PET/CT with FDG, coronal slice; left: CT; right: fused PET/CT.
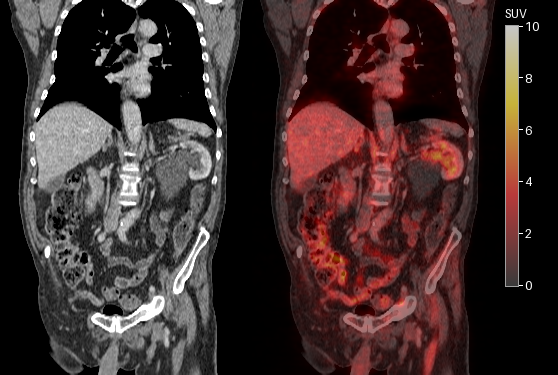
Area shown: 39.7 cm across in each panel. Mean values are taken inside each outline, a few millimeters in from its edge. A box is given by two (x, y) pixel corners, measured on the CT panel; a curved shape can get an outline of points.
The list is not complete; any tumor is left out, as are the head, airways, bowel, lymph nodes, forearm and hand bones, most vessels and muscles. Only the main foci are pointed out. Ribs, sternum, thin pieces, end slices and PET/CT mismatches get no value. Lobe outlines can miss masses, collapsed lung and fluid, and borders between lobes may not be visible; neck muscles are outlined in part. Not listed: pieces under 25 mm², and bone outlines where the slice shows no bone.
The plane lies in the middle of the trunk.
| Structure | Location | Uptake |
|---|---|---|
| left adrenal gland | (148, 133)-(156, 153) | - |
| right adrenal gland | (101, 133)-(112, 151) | - |
| gallbladder | (48, 178)-(62, 188) | - |
| left kidney | (180, 141)-(211, 179) | SUVmean 3.8 |
| right kidney | (85, 193)-(94, 213) | - |
| liver | (35, 105)-(111, 188) | SUVmean 3.0 |
| left lower lobe | (137, 77)-(215, 130) | SUVmean 0.4 |
| right lower lobe | (37, 64)-(121, 128) | SUVmean 0.6 |
| right middle lobe | (65, 58)-(94, 66) | - |
| left upper lobe | (138, 0)-(202, 85) | SUVmean 0.5 |
| right upper lobe | (55, 0)-(135, 66) | SUVmean 0.5 |
| pancreas | (179, 137)-(187, 140) | - |
| spleen | (169, 118)-(211, 136) | SUVmean 1.2 |
| left atrium | (118, 66)-(147, 91) | SUVmean 2.3 |
| aorta | (122, 99)-(141, 143) and (139, 21)-(156, 35) and (127, 210)-(137, 218) | SUVmean 1.7 |
| left common iliac artery | (118, 223)-(130, 243) | SUVmean 2.2 |
| left external iliac artery | (148, 285)-(154, 290) | - |
| right iliac artery | (97, 232)-(105, 243) | - |
| right external iliac or femoral artery | (73, 294)-(75, 299) | - |
| left femoral vein | (153, 322)-(161, 333) | - |
| left external iliac or femoral vein | (148, 291)-(152, 297) | - |
| right common iliac vein | (106, 225)-(111, 231) | - |
| inferior vena cava | (104, 197)-(119, 224) | SUVmean 1.6 |
| pulmonary artery | (144, 45)-(159, 55) | SUVmean 1.9 |
| left gluteus medius | (202, 253)-(204, 263) | - |
| left gluteus minimus | (189, 257)-(201, 288) | SUVmean 1.4 |
| left iliopsoas | outline (191, 247) (187, 258) (171, 283) (172, 293) (180, 302) (185, 302) (188, 307) (187, 320) (182, 325) (177, 325) (167, 301) (167, 296) (161, 290) (160, 268) (164, 266) (167, 270) (171, 270) (183, 260) | SUVmean 1.6 |
| left hip bone | (116, 294)-(164, 333) | SUVmean 1.7 |
| left ilium | outline (200, 227) (203, 227) (208, 232) (208, 237) (194, 255) (190, 273) (183, 281) (182, 290) (174, 293) (174, 279) (183, 267) (184, 262) (188, 260) (199, 237) | SUVmean 1.6 |
| right pubic bone | (90, 311)-(115, 331) | SUVmean 1.6 |
| right ilium | (43, 244)-(49, 256) | - |
| left humerus | (204, 0)-(221, 5) | - |
| vertebrae (parts of four levels) | (126, 0)-(140, 6) and (124, 152)-(135, 156) and (122, 163)-(137, 171) and (120, 174)-(140, 196) and (120, 201)-(135, 205) | - |
| right ribs | (73, 0)-(80, 3) and (61, 9)-(67, 18) and (55, 26)-(60, 35) and (52, 51)-(56, 59) and (50, 75)-(54, 83) and (42, 90)-(46, 98) and (34, 109)-(39, 115) and (30, 131)-(33, 140) and (30, 157)-(34, 166) | - |
| left ribs | (183, 4)-(193, 14) and (197, 22)-(201, 31) and (200, 37)-(204, 44) and (202, 52)-(207, 61) and (202, 73)-(207, 81) and (204, 88)-(210, 96) and (210, 105)-(215, 115) and (216, 127)-(220, 136) and (216, 150)-(219, 158) and (212, 176)-(215, 183) | - |
Increased uptake in or close to the left kidney lies at (178, 152)-(204, 175) and (189, 142)-(193, 149); brightest of these: peak SUV 5.8 in this picture.
There is also increased uptake at (77, 253)-(92, 261), (67, 236)-(74, 246), (89, 270)-(93, 280), (73, 262)-(80, 267) and (100, 298)-(105, 301) (brightest of these: peak SUV 5.6 in this picture), outside the named organs.